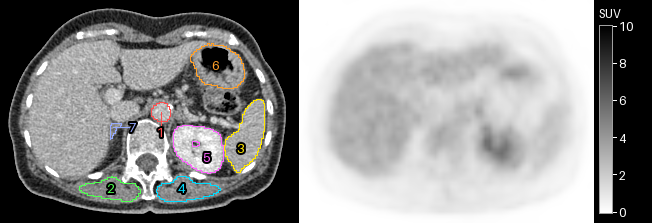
[18F]FDG PET/CT, transverse slice; left: CT; right: PET, darker meaning more uptake.
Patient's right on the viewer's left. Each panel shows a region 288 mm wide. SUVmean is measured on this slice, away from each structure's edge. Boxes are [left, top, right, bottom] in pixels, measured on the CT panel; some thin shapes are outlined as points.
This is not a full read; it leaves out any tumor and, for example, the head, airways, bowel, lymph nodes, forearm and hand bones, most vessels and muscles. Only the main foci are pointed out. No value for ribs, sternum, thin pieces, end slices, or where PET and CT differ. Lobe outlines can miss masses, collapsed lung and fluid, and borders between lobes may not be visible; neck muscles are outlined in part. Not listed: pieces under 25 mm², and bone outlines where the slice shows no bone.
The slice passes through the abdomen.
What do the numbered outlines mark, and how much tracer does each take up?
1: aorta, mean SUV 2.7, similar to the liver
2: right paraspinal muscles, mean SUV 0.8
3: spleen, mean SUV 2.1, below the liver
4: left paraspinal muscles, mean SUV 1.0
5: left kidney, mean SUV 3.9, above the liver
6: stomach with its contents, mean SUV 2.4, below the liver
7: right adrenal
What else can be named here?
Left adrenal: [176, 111, 187, 121]
Liver: [30, 40, 206, 176]; mean SUV 3.0
IVC: [110, 100, 138, 121]; mean SUV 2.4, below the liver
Portal or splenic vein: [105, 88, 121, 104] and [210, 117, 227, 125]
Vertebrae (parts of two levels): [122, 120, 172, 182] and [131, 171, 161, 199]; mean SUV 2.7
Right ribs: [37, 62, 46, 73] and [27, 94, 32, 105] and [25, 129, 30, 145] and [45, 166, 56, 175] and [88, 173, 100, 178]
Left ribs: [230, 36, 237, 44] and [256, 69, 263, 81] and [267, 100, 272, 113] and [265, 131, 270, 144] and [244, 162, 253, 172] and [191, 173, 204, 178]
On PET there is increased uptake at [183, 133, 211, 160], in or next to the left kidney (SUV up to 5.7 here).